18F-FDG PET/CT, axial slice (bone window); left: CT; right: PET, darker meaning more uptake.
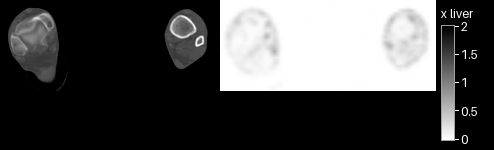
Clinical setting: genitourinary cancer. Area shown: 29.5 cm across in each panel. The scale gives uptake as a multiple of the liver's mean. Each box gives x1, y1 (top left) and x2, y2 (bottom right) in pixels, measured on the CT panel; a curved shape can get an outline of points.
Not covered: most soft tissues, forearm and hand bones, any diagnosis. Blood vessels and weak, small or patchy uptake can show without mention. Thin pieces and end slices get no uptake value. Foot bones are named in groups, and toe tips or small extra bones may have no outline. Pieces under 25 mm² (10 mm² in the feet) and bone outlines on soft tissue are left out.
The slice passes through the ankles or feet.
On this slice:
- Left fibula: x1=195 y1=35 x2=204 y2=46
- Right fibula: x1=11 y1=34 x2=27 y2=54; mean uptake 0.1 times the liver's
- Left tibia: x1=169 y1=15 x2=196 y2=39; mean uptake 0.1 times the liver's
- Right tibia: x1=13 y1=13 x2=53 y2=37; mean uptake 0.2 times the liver's
- Right tarsal bones: x1=21 y1=22 x2=47 y2=49